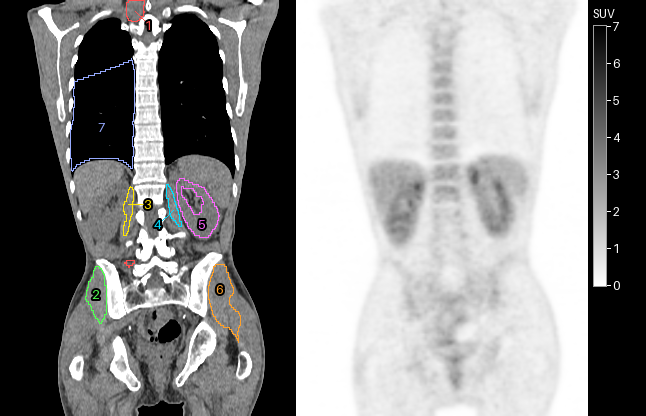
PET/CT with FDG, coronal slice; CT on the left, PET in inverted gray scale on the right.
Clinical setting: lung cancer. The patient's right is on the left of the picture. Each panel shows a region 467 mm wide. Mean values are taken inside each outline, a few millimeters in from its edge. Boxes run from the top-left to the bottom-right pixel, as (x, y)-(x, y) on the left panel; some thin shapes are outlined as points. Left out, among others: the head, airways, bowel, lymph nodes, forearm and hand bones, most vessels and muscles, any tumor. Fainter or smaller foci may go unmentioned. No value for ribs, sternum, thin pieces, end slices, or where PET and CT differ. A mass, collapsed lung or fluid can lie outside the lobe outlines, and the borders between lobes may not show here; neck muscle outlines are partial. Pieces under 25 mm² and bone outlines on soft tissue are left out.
The plane lies in the back part of the trunk.
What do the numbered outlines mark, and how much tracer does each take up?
1: right paraspinal muscles, mean SUV 0.8
2: right gluteus medius, mean SUV 0.6
3: right psoas muscle, mean SUV 1.0
4: left psoas muscle, mean SUV 0.8
5: left kidney, mean SUV 2.8, above the liver
6: left gluteus medius, mean SUV 0.6
7: lower lobe of the right lung, mean SUV 0.4, well below the liver
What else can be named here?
Right kidney: (88, 180)-(127, 237); mean SUV 3.1, above the liver
Liver: (74, 161)-(122, 213); mean SUV 2.2
Lower lobe of the left lung: (158, 45)-(234, 175); mean SUV 0.5, well below the liver
Upper lobe of the left lung: (163, 15)-(221, 78); mean SUV 0.4, well below the liver
Upper lobe of the right lung: (74, 19)-(132, 80); mean SUV 0.4, well below the liver
Spleen: (177, 156)-(231, 207); mean SUV 2.0, similar to the liver
Left paraspinal muscles: (152, 0)-(171, 18); mean SUV 0.8
Left gluteus maximus: (238, 302)-(257, 351) and (224, 390)-(247, 415); mean SUV 0.5
Right gluteus maximus: (64, 300)-(90, 355) and (71, 384)-(96, 415); mean SUV 0.5
Left pelvic bone: (175, 322)-(214, 387); mean SUV 1.1
Left iliac bone: (188, 253)-(221, 316); mean SUV 1.6
Right iliac bone: (96, 259)-(125, 318); mean SUV 1.4
Right pelvic bone: (109, 337)-(139, 391); mean SUV 1.2
Sacrum: (123, 272)-(189, 312) and (182, 266)-(184, 269); mean SUV 1.7
Left femur: (236, 350)-(251, 379); mean SUV 0.4
Right femur: (69, 356)-(82, 379); mean SUV 0.4
Left scapula: outline (220, 19) (226, 19) (227, 21) (243, 19) (245, 21) (239, 43) (242, 78) (246, 84) (243, 110) (240, 115) (237, 115) (235, 111) (240, 87) (238, 36) (230, 25) (222, 23) and (248, 0)-(262, 5); mean SUV 0.9
Right scapula: outline (43, 7) (50, 9) (51, 20) (58, 30) (70, 28) (77, 22) (76, 27) (69, 29) (59, 41) (58, 76) (64, 111) (64, 119) (62, 121) (59, 119) (57, 110) (57, 99) (60, 91) (57, 74) (57, 39) (48, 29) (46, 22) (38, 12); mean SUV 0.8
Vertebrae (parts of 15 levels): (146, 0)-(150, 10) and (163, 7)-(169, 16) and (140, 15)-(157, 25) and (129, 24)-(143, 35) and (151, 24)-(160, 35) and (135, 43)-(156, 59) and (135, 60)-(156, 74) and (135, 75)-(155, 89) and (135, 90)-(157, 106) and (134, 107)-(159, 123) and (134, 126)-(162, 140) and (134, 142)-(163, 160) and (133, 163)-(165, 183) and (135, 184)-(164, 203) and (158, 208)-(165, 220) and (135, 210)-(143, 224) and (137, 227)-(172, 259) and (174, 232)-(184, 237) and (126, 240)-(131, 246) and (171, 247)-(174, 254) and (135, 249)-(139, 258) and (135, 257)-(174, 274); mean SUV 2.0
Right ribs: (91, 11)-(109, 21) and (121, 22)-(128, 29) and (74, 36)-(81, 46) and (132, 37)-(137, 50) and (72, 56)-(76, 66) and (69, 79)-(73, 91) and (69, 99)-(72, 111) and (66, 122)-(70, 136) and (66, 148)-(69, 160) and (70, 180)-(73, 192) and (76, 212)-(80, 218)
Left ribs: (179, 6)-(205, 16) and (162, 22)-(169, 31) and (209, 26)-(219, 38) and (157, 39)-(161, 50) and (219, 51)-(224, 63) and (222, 77)-(226, 93) and (226, 103)-(230, 117) and (231, 127)-(235, 143) and (234, 154)-(238, 170) and (233, 184)-(236, 196)
Increased uptake in or close to the left kidney lies at (176, 172)-(179, 183) and (201, 184)-(203, 188); highest among them: SUV up to 4.4 here. Increased uptake in or close to the right kidney lies at (118, 184)-(123, 190); SUV up to 4.7 here.